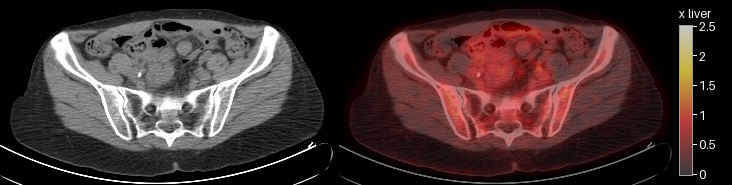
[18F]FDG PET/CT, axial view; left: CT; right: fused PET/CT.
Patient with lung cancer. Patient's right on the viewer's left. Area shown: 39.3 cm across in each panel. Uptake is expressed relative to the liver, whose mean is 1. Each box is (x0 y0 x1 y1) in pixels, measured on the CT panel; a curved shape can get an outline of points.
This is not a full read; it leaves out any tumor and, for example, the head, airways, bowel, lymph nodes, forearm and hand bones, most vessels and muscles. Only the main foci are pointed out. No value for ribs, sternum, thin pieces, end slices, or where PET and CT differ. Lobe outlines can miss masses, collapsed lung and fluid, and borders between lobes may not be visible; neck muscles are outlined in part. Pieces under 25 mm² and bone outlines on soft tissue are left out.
Pelvic level.
Left iliac artery: (201 53 208 60). Right iliac artery: (133 59 139 69). Left iliac vein: (197 70 210 81). The right iliac vein is at (129 69 137 79). Left paraspinal muscles at (176 136 197 148). The right paraspinal muscles are at (138 135 164 148), about 0.4 x liver. Left gluteus maximus, outline 277,97 281,99 281,105 271,116 220,142 209,143 232,121, about 0.2 x liver. Right gluteus maximus outline 57,103 99,123 128,146 118,146 71,127 56,113 54,107: about 0.3 x liver. Left gluteus medius outline 284,50 290,60 290,74 286,85 230,116 233,101 241,89 266,75: about 0.3 x liver. Right gluteus medius, (44 63 104 120), about 0.4 x liver. The left gluteus minimus is at (247 63 271 80). Right gluteus minimus: (63 68 82 81). Left iliopsoas muscle, (205 49 256 80), about 0.3 x liver. The right iliopsoas muscle is at (77 54 132 84), about 0.4 x liver. The left iliac bone is at outline 266,27 271,27 278,34 269,62 237,85 221,128 214,135 209,135 214,87 239,76 253,63 260,51, about 0.8 x liver. The right iliac bone is at outline 61,33 66,33 75,59 85,71 97,81 120,89 118,92 123,101 122,111 128,123 129,139 116,133 96,88 69,71 57,59 51,40, about 0.8 x liver. Sacrum, (120 87 214 145), about 0.7 x liver.